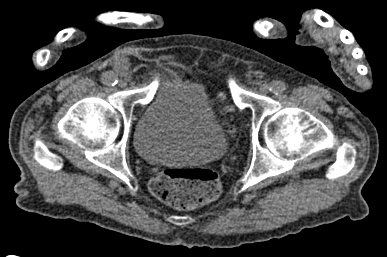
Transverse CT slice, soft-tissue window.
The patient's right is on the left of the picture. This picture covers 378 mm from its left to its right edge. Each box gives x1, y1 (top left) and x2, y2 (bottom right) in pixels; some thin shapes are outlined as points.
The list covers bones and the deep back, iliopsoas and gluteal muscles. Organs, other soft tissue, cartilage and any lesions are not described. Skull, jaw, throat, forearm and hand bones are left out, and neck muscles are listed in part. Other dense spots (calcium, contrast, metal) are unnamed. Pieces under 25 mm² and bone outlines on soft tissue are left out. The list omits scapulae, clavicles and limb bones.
Pelvic level.
[{"structure": "left pelvic bone", "location": "outline 229,78 240,88 279,103 274,113 262,118 257,134 263,145 267,146 267,143 293,162 288,170 265,177 241,191 240,185 252,161 252,120 251,115 232,99"}, {"structure": "right pelvic bone", "location": "outline 155,78 159,80 156,93 147,104 140,105 133,112 128,126 124,154 131,174 129,187 107,168 89,161 85,152 110,142 117,126 120,129 123,125 121,112 106,102 109,102 109,95 144,88"}, {"structure": "coccyx or lowest sacrum", "location": "x1=171 y1=215 x2=191 y2=224"}, {"structure": "left gluteus maximus", "location": "x1=209 y1=180 x2=342 y2=234"}, {"structure": "right gluteus maximus", "location": "outline 38,169 96,183 120,199 150,212 161,223 161,228 145,230 76,202 46,198 35,182"}, {"structure": "right gluteus medius", "location": "x1=26 y1=129 x2=34 y2=148"}, {"structure": "left iliopsoas muscle", "location": "x1=289 y1=88 x2=319 y2=107"}, {"structure": "right iliopsoas muscle", "location": "x1=69 y1=77 x2=97 y2=91"}]